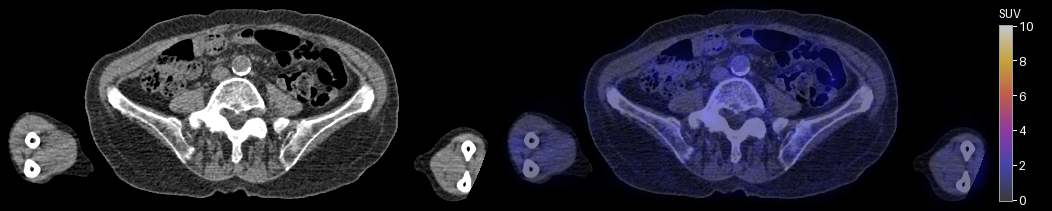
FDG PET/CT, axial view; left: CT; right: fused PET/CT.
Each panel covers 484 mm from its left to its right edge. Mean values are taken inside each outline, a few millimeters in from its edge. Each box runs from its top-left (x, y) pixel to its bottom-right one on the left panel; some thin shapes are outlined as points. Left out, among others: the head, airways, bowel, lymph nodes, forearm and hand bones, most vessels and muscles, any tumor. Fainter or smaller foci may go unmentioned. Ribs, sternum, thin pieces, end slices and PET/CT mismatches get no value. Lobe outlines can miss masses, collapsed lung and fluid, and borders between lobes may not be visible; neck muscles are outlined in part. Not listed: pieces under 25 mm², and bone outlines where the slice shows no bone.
Level of the iliac crests.
The aorta is at (231, 55) to (250, 74), SUVmean 2.0. Inferior vena cava at (211, 66) to (229, 80). The left deep back muscles are at (244, 142) to (277, 182), SUVmean 0.9. Right deep back muscles (195, 135) to (230, 178): SUVmean 0.9. The left gluteus medius is at (308, 132) to (332, 151). Right gluteus medius: (139, 122) to (161, 140). The left psoas is at (267, 86) to (300, 114), SUVmean 0.9. Right psoas (170, 87) to (204, 111): SUVmean 0.9. Left ilium, outline (364, 84) (374, 92) (371, 106) (366, 111) (353, 112) (319, 132) (304, 147) (294, 165) (285, 171) (279, 156) (298, 129) (299, 122) (335, 112), SUVmean 1.2. The right ilium is at outline (108, 87) (115, 87) (128, 101) (148, 112) (180, 121) (181, 135) (194, 149) (189, 158) (182, 162) (157, 129) (111, 105) (107, 97), SUVmean 1.2. Sacrum at (273, 118) to (289, 131) and (190, 116) to (200, 128). Vertebra, outline (233, 78) (250, 82) (263, 101) (261, 108) (253, 106) (236, 112) (222, 106) (217, 110) (217, 114) (236, 132) (248, 121) (254, 121) (264, 135) (248, 135) (240, 142) (238, 162) (231, 157) (233, 142) (227, 133) (221, 129) (211, 131) (218, 116) (213, 115) (207, 123) (200, 115) (193, 115) (208, 105) (219, 84), SUVmean 1.6.